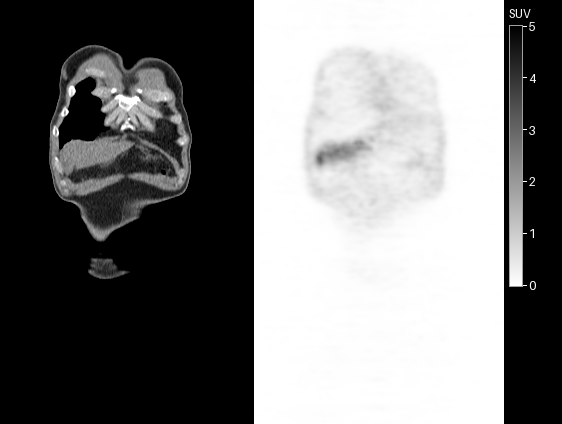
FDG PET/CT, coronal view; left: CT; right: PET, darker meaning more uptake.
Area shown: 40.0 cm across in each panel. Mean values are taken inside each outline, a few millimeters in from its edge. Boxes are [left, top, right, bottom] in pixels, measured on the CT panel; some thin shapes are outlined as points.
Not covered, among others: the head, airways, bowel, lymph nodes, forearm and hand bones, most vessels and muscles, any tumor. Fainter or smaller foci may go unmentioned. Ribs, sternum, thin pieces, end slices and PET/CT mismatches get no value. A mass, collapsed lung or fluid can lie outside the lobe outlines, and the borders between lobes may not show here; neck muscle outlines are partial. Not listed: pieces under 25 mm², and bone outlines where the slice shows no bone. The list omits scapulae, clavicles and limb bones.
The plane lies in the front part of the trunk.
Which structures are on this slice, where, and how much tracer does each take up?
On this slice:
- Liver: [62, 139, 132, 173]; SUVmean about 1.7
- Right middle lobe: [59, 96, 103, 142]; SUVmean about 0.3
- Right upper lobe: [76, 79, 94, 97]
- Sternum: [116, 92, 136, 119]
- Right ribs: [69, 86, 75, 95] and [62, 109, 67, 115] and [53, 128, 58, 134]